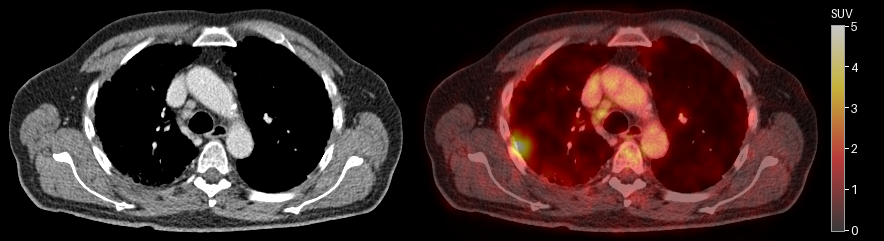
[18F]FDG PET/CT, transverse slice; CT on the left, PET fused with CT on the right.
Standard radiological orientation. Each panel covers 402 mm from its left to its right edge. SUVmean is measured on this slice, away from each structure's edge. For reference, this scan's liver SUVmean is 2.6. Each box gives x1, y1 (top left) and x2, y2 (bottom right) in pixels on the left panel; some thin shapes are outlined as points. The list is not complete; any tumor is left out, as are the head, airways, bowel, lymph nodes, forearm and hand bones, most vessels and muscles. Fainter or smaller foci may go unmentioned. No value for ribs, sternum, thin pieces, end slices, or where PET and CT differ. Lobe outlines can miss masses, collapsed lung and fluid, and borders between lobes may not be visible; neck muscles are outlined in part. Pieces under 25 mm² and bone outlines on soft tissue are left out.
Thoracic level.
Left lower lobe: x1=237 y1=161 x2=296 y2=191. Left upper lobe, x1=226 y1=38 x2=332 y2=183, SUVmean 0.7, well below the liver. The right upper lobe is at x1=95 y1=46 x2=199 y2=182, SUVmean 1.0, well below the liver. Aorta x1=186 y1=67 x2=236 y2=119 and x1=226 y1=121 x2=253 y2=157: SUVmean 2.3, similar to the liver. Left deep back muscles x1=217 y1=191 x2=245 y2=211: SUVmean 1.1. The right deep back muscles are at x1=171 y1=187 x2=205 y2=208, SUVmean 0.9. Left scapula at outline 353,156 360,158 362,162 348,168 332,190 306,203 297,212 287,209 297,207 329,190 339,179 347,161. Right scapula: outline 63,152 69,155 76,174 90,190 111,201 125,203 129,206 118,209 113,202 103,199 85,188 76,178 68,163 57,161 54,158 54,154. The sternum is at x1=196 y1=27 x2=234 y2=45. Vertebrae (parts of two levels), x1=199 y1=141 x2=227 y2=173 and x1=194 y1=178 x2=230 y2=196 and x1=209 y1=200 x2=215 y2=205, SUVmean 2.3. The right ribs are at x1=120 y1=43 x2=147 y2=65 and x1=88 y1=84 x2=98 y2=106 and x1=85 y1=118 x2=93 y2=139 and x1=94 y1=147 x2=110 y2=174 and x1=187 y1=174 x2=194 y2=182. Left ribs: x1=276 y1=35 x2=295 y2=53 and x1=322 y1=75 x2=335 y2=94 and x1=334 y1=109 x2=341 y2=128 and x1=320 y1=146 x2=332 y2=170 and x1=249 y1=191 x2=290 y2=200.
A focus of increased uptake lies in the chest, right of the midline, next to the right upper lobe and a right rib, at x1=98 y1=138 x2=112 y2=154; peak SUV 4.9 in this picture.